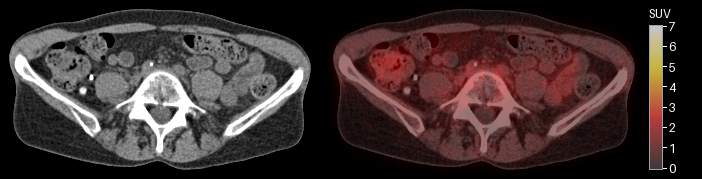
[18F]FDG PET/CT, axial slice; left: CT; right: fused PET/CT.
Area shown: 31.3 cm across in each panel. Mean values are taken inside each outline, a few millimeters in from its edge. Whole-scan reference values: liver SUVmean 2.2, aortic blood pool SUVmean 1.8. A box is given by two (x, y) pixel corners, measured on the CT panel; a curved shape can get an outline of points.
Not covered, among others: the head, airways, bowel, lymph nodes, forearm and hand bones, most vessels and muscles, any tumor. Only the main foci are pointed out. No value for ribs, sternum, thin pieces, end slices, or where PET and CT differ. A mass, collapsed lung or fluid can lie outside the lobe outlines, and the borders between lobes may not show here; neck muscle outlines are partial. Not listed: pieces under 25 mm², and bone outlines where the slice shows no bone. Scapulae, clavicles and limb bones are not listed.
Lower abdomen, at the iliac crests.
[{"structure": "left iliac artery", "location": "(174, 64)-(187, 75)"}, {"structure": "right iliac artery", "location": "(142, 61)-(152, 71)"}, {"structure": "left iliac vein", "location": "(153, 65)-(173, 72)"}, {"structure": "right iliac vein", "location": "(130, 73)-(141, 84)"}, {"structure": "left deep back muscles", "location": "(167, 130)-(218, 160)", "uptake": "SUVmean 0.8"}, {"structure": "right deep back muscles", "location": "(101, 121)-(153, 158)", "uptake": "SUVmean 0.7"}, {"structure": "right gluteus medius", "location": "outline (34, 87) (43, 90) (57, 101) (63, 102) (72, 112) (75, 120) (65, 117) (42, 100) (34, 91)"}, {"structure": "left psoas", "location": "(191, 70)-(221, 101)", "uptake": "SUVmean 1.1"}, {"structure": "right psoas", "location": "(94, 72)-(127, 100)", "uptake": "SUVmean 1.0"}, {"structure": "right iliacus", "location": "(76, 101)-(84, 106)"}, {"structure": "left hip bone", "location": "outline (298, 67) (302, 67) (303, 77) (293, 93) (257, 117) (241, 133) (225, 136) (229, 124) (276, 94)", "uptake": "SUVmean 0.8"}, {"structure": "right hip bone", "location": "outline (17, 54) (25, 58) (40, 80) (95, 117) (99, 126) (95, 136) (86, 133) (64, 102) (17, 73) (14, 66)", "uptake": "SUVmean 0.9"}, {"structure": "vertebra", "location": "outline (157, 72) (176, 78) (185, 96) (205, 112) (194, 116) (186, 111) (182, 115) (185, 125) (174, 126) (162, 137) (161, 151) (155, 149) (157, 137) (151, 126) (145, 120) (131, 117) (135, 108) (116, 108) (135, 94) (149, 75)", "uptake": "SUVmean 1.2"}]